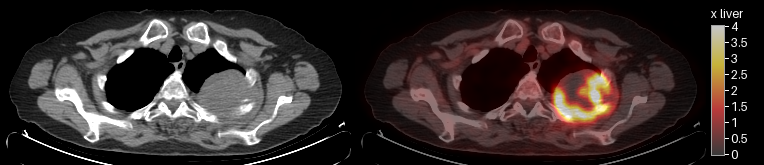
[18F]FDG PET/CT, axial view; CT on the left, PET fused with CT on the right.
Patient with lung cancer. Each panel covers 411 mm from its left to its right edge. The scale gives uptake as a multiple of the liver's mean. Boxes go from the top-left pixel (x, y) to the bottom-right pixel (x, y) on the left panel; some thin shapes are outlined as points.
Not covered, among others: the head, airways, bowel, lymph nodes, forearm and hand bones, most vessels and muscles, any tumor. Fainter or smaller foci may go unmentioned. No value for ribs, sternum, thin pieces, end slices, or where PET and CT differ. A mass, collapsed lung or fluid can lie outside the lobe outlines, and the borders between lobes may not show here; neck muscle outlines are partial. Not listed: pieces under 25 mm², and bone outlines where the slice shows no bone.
Chest.
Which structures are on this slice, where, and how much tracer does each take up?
On this slice:
- Left upper lobe: (183, 49) to (237, 92); mean uptake 0.3 times the liver's
- Right upper lobe: (106, 48) to (173, 110); mean uptake 0.2 times the liver's
- Left deep back muscles: (177, 117) to (199, 134); mean uptake 0.4 times the liver's
- Right deep back muscles: (147, 116) to (169, 133); mean uptake 0.3 times the liver's
- Left clavicle: (187, 23) to (210, 43); mean uptake 0.6 times the liver's
- Right clavicle: (140, 20) to (167, 43); mean uptake 0.5 times the liver's
- Left scapula: outline (283, 95) (290, 97) (291, 100) (281, 104) (274, 116) (256, 130) (255, 143) (248, 143) (242, 136) (229, 132) (232, 129) (249, 131) (270, 118) (278, 98)
- Right scapula: outline (65, 87) (77, 92) (87, 112) (120, 118) (128, 121) (128, 124) (118, 127) (116, 124) (102, 122) (98, 126) (97, 139) (87, 139) (85, 136) (89, 126) (76, 106) (70, 100) (59, 100) (56, 96) (56, 90); mean uptake 0.4 times the liver's
- Vertebrae (parts of two levels): (159, 77) to (186, 98) and (174, 102) to (200, 121) and (146, 103) to (169, 120); mean uptake 0.8 times the liver's
- Right ribs: (118, 50) to (132, 63) and (99, 76) to (105, 89) and (131, 95) to (160, 118) and (103, 103) to (114, 112)
- Left ribs: (215, 43) to (235, 62) and (246, 70) to (254, 85) and (192, 103) to (215, 121) and (237, 104) to (251, 112)
An area of increased uptake lies in the chest, left of the midline, covering (197, 71) to (259, 123); peak over 4 x liver, where the scale ends.